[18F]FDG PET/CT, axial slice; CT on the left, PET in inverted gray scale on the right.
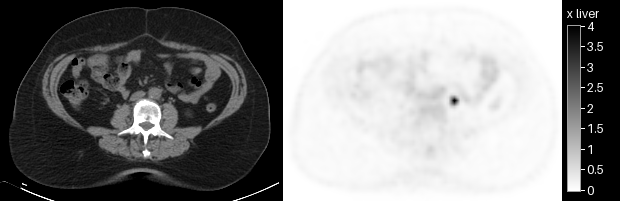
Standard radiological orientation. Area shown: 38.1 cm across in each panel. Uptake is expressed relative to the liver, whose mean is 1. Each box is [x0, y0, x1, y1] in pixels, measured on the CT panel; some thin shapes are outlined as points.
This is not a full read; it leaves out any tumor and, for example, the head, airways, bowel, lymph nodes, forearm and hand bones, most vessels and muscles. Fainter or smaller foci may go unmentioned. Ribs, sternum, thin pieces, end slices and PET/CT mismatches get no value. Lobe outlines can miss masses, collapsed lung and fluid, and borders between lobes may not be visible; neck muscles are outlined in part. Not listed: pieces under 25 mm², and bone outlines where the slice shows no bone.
The slice passes through the abdomen.
Structures:
Aorta: [149, 88, 161, 98]
Inferior vena cava: [131, 91, 144, 99]
Left deep back muscles: [149, 136, 186, 159]; mean uptake 0.3 times the liver's
Right deep back muscles: [101, 136, 142, 158]; mean uptake 0.3 times the liver's
Left psoas: [162, 104, 176, 129]; mean uptake 0.2 times the liver's
Right psoas: [112, 105, 129, 128]; mean uptake 0.3 times the liver's
Vertebrae (parts of two levels): outline 142,101 157,105 160,111 158,125 171,137 150,132 145,142 144,135 140,131 119,134 132,126 135,120 134,109 and [143, 150, 149, 155]; mean uptake 0.7 times the liver's
Further areas of uptake in the abdomen or pelvis: [168, 97, 174, 104]; peak above 4 times the liver's mean, the top of the scale.